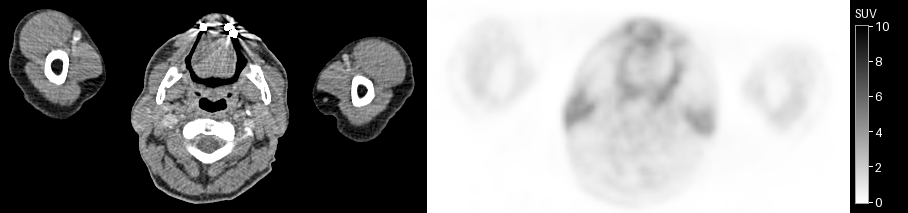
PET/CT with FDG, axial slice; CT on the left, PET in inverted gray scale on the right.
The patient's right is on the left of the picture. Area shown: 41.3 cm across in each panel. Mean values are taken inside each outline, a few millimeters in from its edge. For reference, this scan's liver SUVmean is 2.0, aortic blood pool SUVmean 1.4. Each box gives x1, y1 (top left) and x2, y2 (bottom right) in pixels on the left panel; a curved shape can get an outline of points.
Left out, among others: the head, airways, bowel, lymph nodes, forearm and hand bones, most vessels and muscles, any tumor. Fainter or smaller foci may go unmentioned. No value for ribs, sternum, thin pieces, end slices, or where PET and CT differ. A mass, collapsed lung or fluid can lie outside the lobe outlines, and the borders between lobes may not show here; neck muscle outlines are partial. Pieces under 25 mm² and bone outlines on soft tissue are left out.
Level of the upper cervical spine.
Left humerus x1=351 y1=75 x2=373 y2=107: SUVmean 1.0. Right humerus, x1=45 y1=50 x2=68 y2=85, SUVmean 1.2. Cervical vertebrae (parts of two levels), x1=195 y1=119 x2=220 y2=134 and x1=183 y1=122 x2=196 y2=137 and x1=221 y1=122 x2=234 y2=140 and x1=244 y1=128 x2=253 y2=135 and x1=189 y1=144 x2=231 y2=161, SUVmean 1.8.
A focus of increased uptake lies at the level of the upper neck, over 4 cm in front of the spine, near the midline, at x1=196 y1=23 x2=236 y2=57; peak SUV 4.3 in this picture. A focus of increased uptake lies at the level of the upper neck, left of the midline, in front of the spine, at x1=224 y1=62 x2=254 y2=107; peak SUV 4.3 in this picture. There is a focus of increased uptake at the level of the upper neck, far right of the midline (peak SUV 4.2 in this picture), at x1=138 y1=90 x2=167 y2=127. There is a focus of increased uptake at the level of the upper neck, far left of the midline (peak SUV 3.8 in this picture), at x1=258 y1=110 x2=284 y2=132. There is a focus of increased uptake at the level of the upper neck, near the midline, in front of the spine (peak SUV 3.7 in this picture), at x1=190 y1=61 x2=219 y2=102.